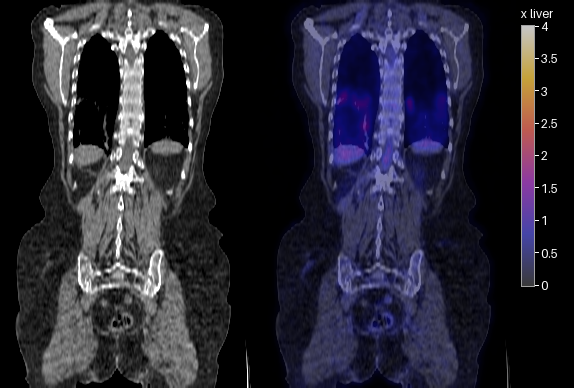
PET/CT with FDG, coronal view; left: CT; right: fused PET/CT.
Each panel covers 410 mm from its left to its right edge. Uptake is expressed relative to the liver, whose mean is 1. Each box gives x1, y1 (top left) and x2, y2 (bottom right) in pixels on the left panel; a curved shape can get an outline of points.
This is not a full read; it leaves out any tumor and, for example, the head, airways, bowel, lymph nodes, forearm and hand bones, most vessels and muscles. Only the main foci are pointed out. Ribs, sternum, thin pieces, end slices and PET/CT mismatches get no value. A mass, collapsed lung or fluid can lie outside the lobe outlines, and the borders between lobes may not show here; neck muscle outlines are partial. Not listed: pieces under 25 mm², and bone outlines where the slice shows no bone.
The plane lies in the back part of the trunk.
Structures:
Liver: x1=76 y1=144 x2=102 y2=165; mean uptake on this slice 1.1 times the whole liver's mean
Left lower lobe: x1=145 y1=34 x2=184 y2=112 and x1=146 y1=113 x2=160 y2=143 and x1=178 y1=100 x2=181 y2=105; mean uptake 0.3 times the liver's
Right lower lobe: outline 113,53 116,59 117,90 115,109 113,110 114,118 110,130 110,110 111,106 114,105 113,100 108,99 107,96 100,96 99,93 98,96 97,93 92,93 90,96 93,87 92,83 90,87 83,87 80,93 79,81 83,75 103,63 104,59 109,59 and x1=75 y1=103 x2=102 y2=143 and x1=74 y1=128 x2=78 y2=143; mean uptake 0.5 times the liver's
Right upper lobe: x1=81 y1=38 x2=112 y2=74
Spleen: x1=151 y1=141 x2=182 y2=155; mean uptake 0.8 times the liver's
Left deep back muscles: x1=122 y1=185 x2=158 y2=259 and x1=132 y1=9 x2=147 y2=30; mean uptake 0.3 times the liver's
Right deep back muscles: x1=81 y1=194 x2=117 y2=265 and x1=110 y1=9 x2=126 y2=33; mean uptake 0.3 times the liver's
Left gluteus maximus: x1=145 y1=275 x2=195 y2=387; mean uptake 0.3 times the liver's
Right gluteus maximus: x1=44 y1=269 x2=93 y2=381; mean uptake 0.3 times the liver's
Left gluteus medius: x1=162 y1=260 x2=171 y2=277
Left ilium: x1=146 y1=250 x2=162 y2=296; mean uptake 0.4 times the liver's
Right ilium: x1=78 y1=253 x2=92 y2=290; mean uptake 0.4 times the liver's
Sacrum: x1=89 y1=263 x2=146 y2=293; mean uptake 0.3 times the liver's
Left scapula: outline 205,25 207,25 207,30 196,44 195,55 198,66 198,77 196,87 194,87 197,77 197,66 194,55 195,41 190,37 189,33 185,33 181,28 186,28 187,31 191,31 191,33 194,34 195,38 199,38 200,34 203,33
Right scapula: outline 46,19 51,19 52,27 55,28 58,34 60,34 61,38 71,38 72,34 76,34 76,37 74,37 73,40 67,40 65,46 63,47 62,65 60,72 60,87 61,93 63,94 66,102 63,102 60,90 59,69 61,62 61,47 58,41 55,40 54,37 51,37 50,31 45,27
Vertebrae (parts of 17 levels): x1=128 y1=9 x2=131 y2=18 and x1=128 y1=22 x2=131 y2=27 and x1=125 y1=28 x2=131 y2=37 and x1=112 y1=31 x2=144 y2=46 and x1=120 y1=44 x2=125 y2=52 and x1=132 y1=44 x2=139 y2=52 and x1=123 y1=59 x2=141 y2=74 and x1=123 y1=72 x2=142 y2=87 and x1=122 y1=88 x2=141 y2=99 and x1=122 y1=100 x2=142 y2=115 and x1=120 y1=116 x2=141 y2=130 and x1=118 y1=131 x2=139 y2=146 and x1=116 y1=147 x2=121 y2=159 and x1=132 y1=150 x2=138 y2=162 and x1=108 y1=166 x2=142 y2=193 and x1=110 y1=185 x2=113 y2=193 and x1=131 y1=188 x2=134 y2=193 and x1=118 y1=197 x2=123 y2=209 and x1=117 y1=216 x2=121 y2=234 and x1=116 y1=235 x2=120 y2=246 and x1=116 y1=247 x2=118 y2=256; mean uptake 0.7 times the liver's
Right ribs: x1=91 y1=25 x2=98 y2=30 and x1=103 y1=31 x2=111 y2=37 and x1=78 y1=41 x2=85 y2=46 and x1=112 y1=44 x2=117 y2=49 and x1=74 y1=56 x2=78 y2=62 and x1=118 y1=56 x2=122 y2=65 and x1=72 y1=69 x2=77 y2=77 and x1=120 y1=69 x2=122 y2=74 and x1=72 y1=84 x2=75 y2=93 and x1=72 y1=97 x2=74 y2=105 and x1=120 y1=97 x2=121 y2=102 and x1=69 y1=113 x2=71 y2=121 and x1=69 y1=131 x2=71 y2=140 and x1=69 y1=153 x2=71 y2=162 and x1=110 y1=153 x2=115 y2=159
Left ribs: x1=146 y1=28 x2=153 y2=37 and x1=171 y1=34 x2=180 y2=43 and x1=140 y1=44 x2=145 y2=49 and x1=180 y1=50 x2=186 y2=58 and x1=140 y1=53 x2=142 y2=65 and x1=184 y1=66 x2=188 y2=71 and x1=187 y1=78 x2=189 y2=87 and x1=188 y1=97 x2=190 y2=105 and x1=189 y1=119 x2=192 y2=127 and x1=189 y1=141 x2=191 y2=149 and x1=138 y1=160 x2=142 y2=168 and x1=182 y1=172 x2=184 y2=177 and x1=168 y1=191 x2=171 y2=193